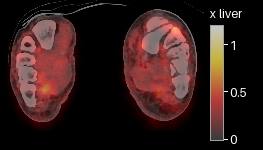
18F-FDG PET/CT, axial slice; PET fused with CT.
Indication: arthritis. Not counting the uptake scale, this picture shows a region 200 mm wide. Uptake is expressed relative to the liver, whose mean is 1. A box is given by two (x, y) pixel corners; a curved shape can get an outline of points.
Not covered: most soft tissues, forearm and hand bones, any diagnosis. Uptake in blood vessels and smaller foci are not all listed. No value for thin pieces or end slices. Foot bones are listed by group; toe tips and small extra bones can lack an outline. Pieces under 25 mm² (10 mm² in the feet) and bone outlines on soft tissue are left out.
Ankle or foot level.
Left tarsal and metatarsal bones (143, 17)-(189, 96): about 0.1 x liver. Right metatarsals (17, 17)-(56, 107): about 0.1 x liver.